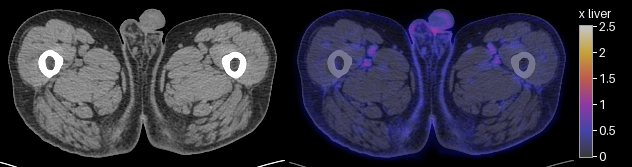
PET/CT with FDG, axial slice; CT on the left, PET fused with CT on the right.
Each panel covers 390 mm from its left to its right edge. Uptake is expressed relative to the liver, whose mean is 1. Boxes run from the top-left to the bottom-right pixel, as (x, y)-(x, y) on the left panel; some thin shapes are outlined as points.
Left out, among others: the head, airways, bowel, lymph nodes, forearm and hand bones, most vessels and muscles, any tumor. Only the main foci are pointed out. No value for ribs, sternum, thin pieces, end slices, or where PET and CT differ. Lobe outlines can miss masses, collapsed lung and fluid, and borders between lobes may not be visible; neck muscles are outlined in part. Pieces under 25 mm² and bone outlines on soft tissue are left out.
Upper thighs.
Left gluteus maximus (192, 94)-(246, 139): about 0.1 x liver. Right gluteus maximus, (38, 95)-(96, 144), about 0.2 x liver. The left femur is at (222, 51)-(246, 77), about 0.2 x liver. Right femur (38, 49)-(62, 77): about 0.2 x liver.